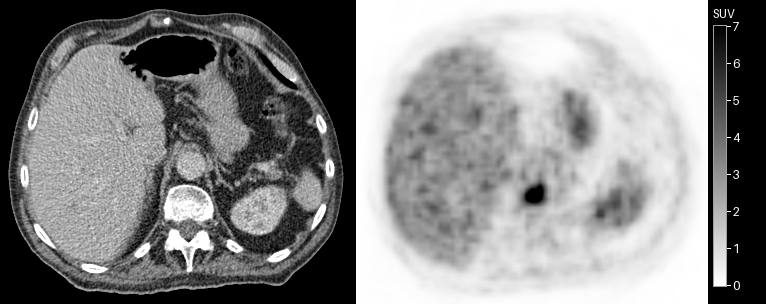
PET/CT with FDG, axial slice; left: CT; right: PET, darker meaning more uptake.
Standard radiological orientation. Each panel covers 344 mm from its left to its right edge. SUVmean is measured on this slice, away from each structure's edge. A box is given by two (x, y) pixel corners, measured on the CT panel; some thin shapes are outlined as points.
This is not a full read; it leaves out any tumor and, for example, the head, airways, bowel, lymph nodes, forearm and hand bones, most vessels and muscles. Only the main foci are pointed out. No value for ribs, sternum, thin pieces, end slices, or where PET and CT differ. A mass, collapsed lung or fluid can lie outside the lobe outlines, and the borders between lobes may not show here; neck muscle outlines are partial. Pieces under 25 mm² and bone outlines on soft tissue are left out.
Abdominal level.
[{"structure": "left adrenal gland", "location": "(215, 170)-(233, 189)"}, {"structure": "right adrenal gland", "location": "(146, 167)-(154, 204)"}, {"structure": "left kidney", "location": "(231, 187)-(285, 234)", "uptake": "SUVmean 3.6"}, {"structure": "liver", "location": "(29, 44)-(165, 261)", "uptake": "SUVmean 3.0"}, {"structure": "left lower lobe", "location": "(266, 61)-(293, 86)"}, {"structure": "spleen", "location": "(289, 167)-(321, 210)"}, {"structure": "stomach", "location": "(122, 33)-(250, 163)", "uptake": "SUVmean 1.4; within 1 cm of its outline or inside it: peak SUV 5.2 in this picture"}, {"structure": "aorta", "location": "(175, 151)-(205, 180)", "uptake": "SUVmean 2.3"}, {"structure": "inferior vena cava", "location": "(145, 145)-(165, 166)", "uptake": "SUVmean 2.0"}, {"structure": "portal and splenic vein", "location": "(257, 162)-(271, 172)"}, {"structure": "left deep back muscles", "location": "(195, 251)-(253, 274)", "uptake": "SUVmean 1.1"}, {"structure": "right deep back muscles", "location": "(118, 253)-(182, 280)", "uptake": "SUVmean 1.0"}, {"structure": "vertebrae (parts of two levels)", "location": "(165, 185)-(213, 220) and (165, 230)-(177, 249) and (198, 231)-(211, 249) and (174, 236)-(204, 270)", "uptake": "SUVmean 1.7 outside the focus"}, {"structure": "right ribs", "location": "(28, 108)-(36, 129) and (21, 167)-(27, 186) and (34, 225)-(54, 247) and (134, 242)-(148, 257) and (83, 265)-(107, 272)"}, {"structure": "left ribs", "location": "(317, 116)-(325, 132) and (326, 161)-(333, 177) and (311, 205)-(324, 229) and (227, 240)-(241, 251) and (266, 250)-(288, 261)"}]
Increased uptake in or close to the left kidney lies at (240, 207)-(248, 217) and (252, 197)-(263, 208); brightest of these: peak SUV 5.4 in this picture.
A focus of increased uptake lies in the spine, at (167, 182)-(189, 204); peak above SUV 7, the top of the scale.
Further areas of uptake in the abdomen or pelvis: (66, 124)-(77, 132) and (119, 110)-(122, 118); brightest of these: peak SUV 4.9 in this picture.